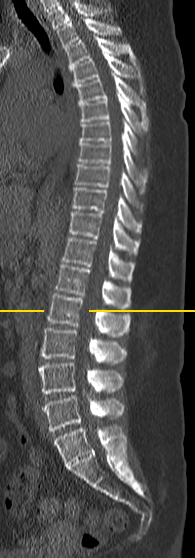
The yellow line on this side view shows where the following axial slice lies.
The slice is at L2.
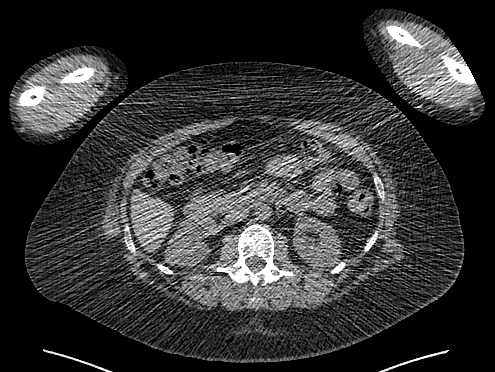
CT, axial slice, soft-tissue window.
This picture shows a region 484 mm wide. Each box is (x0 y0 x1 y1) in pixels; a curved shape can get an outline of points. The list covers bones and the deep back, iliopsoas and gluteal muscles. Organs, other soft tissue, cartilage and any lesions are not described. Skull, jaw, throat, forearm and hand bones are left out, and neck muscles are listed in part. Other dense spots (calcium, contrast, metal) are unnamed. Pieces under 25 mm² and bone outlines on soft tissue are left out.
[{"structure": "L2 vertebra", "location": "outline 251,226 261,226 269,232 273,265 282,272 291,272 291,275 270,280 261,273 254,285 248,273 241,275 236,282 227,272 218,270 236,263 239,238"}, {"structure": "left 10th rib", "location": "(375 175 383 195)"}, {"structure": "left 11th rib", "location": "(365 232 377 249)"}, {"structure": "left 12th rib", "location": "(331 262 344 272)"}, {"structure": "right 11th rib", "location": "(125 226 133 249)"}, {"structure": "right 12th rib", "location": "(157 264 172 272)"}, {"structure": "left deep back muscles", "location": "(261 276 321 309)"}, {"structure": "right deep back muscles", "location": "(187 276 250 308)"}, {"structure": "left psoas", "location": "(278 235 289 263)"}, {"structure": "right psoas", "location": "(221 235 233 261)"}]